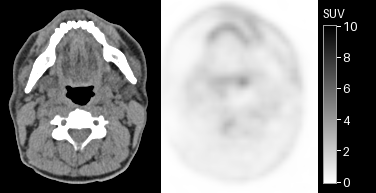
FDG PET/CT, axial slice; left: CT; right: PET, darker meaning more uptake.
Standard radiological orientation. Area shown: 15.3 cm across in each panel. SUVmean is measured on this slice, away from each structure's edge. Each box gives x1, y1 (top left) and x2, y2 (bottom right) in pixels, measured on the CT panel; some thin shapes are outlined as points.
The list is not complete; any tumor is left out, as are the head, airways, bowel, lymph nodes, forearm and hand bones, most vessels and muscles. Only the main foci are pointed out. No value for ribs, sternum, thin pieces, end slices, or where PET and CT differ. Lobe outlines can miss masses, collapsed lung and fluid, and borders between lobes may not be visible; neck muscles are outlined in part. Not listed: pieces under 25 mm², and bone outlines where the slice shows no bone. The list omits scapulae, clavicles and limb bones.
Level of the middle cervical spine.
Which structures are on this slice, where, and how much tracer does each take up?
Cervical vertebra: x1=50 y1=110 x2=106 y2=149; mean SUV 1.4
A focus of increased uptake lies at the level of the middle of the neck, near the midline, in front of the spine, at x1=55 y1=75 x2=87 y2=86; SUV up to 4.0 here. There is a focus of increased uptake at the level of the middle of the neck, over 4 cm in front of the spine (SUV up to 3.5 here), at x1=48 y1=23 x2=87 y2=42. A focus of increased uptake lies at the level of the middle of the neck, over 4 cm in front of the spine, near the midline, at x1=84 y1=18 x2=94 y2=31; SUV up to 2.8 here.